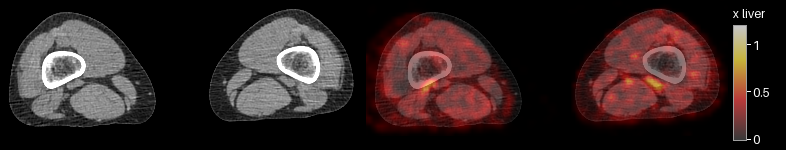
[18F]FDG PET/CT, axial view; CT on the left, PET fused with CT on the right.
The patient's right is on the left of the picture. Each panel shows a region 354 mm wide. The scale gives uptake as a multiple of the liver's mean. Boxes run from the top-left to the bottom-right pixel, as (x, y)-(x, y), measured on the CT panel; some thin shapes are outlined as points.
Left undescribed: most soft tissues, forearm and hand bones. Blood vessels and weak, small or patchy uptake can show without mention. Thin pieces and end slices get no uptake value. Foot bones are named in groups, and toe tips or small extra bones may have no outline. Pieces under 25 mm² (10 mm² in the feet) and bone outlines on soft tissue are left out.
The slice passes through the thighs.
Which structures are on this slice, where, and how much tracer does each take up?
| Structure | Location | Uptake |
|---|---|---|
| left femur | (276, 46)-(319, 83) | about 0.1 x liver |
| right femur | (41, 51)-(85, 88) | about 0.2 x liver |